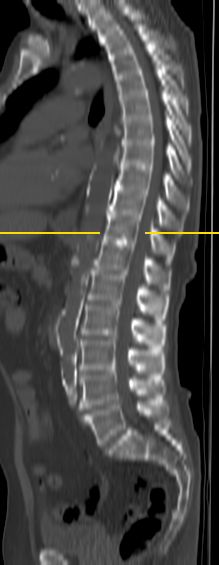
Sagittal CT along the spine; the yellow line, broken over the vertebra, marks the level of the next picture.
The slice is at T11.
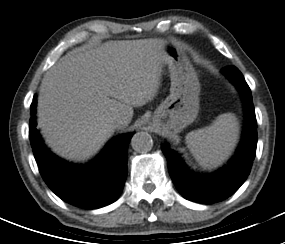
CT, axial slice, soft-tissue window.
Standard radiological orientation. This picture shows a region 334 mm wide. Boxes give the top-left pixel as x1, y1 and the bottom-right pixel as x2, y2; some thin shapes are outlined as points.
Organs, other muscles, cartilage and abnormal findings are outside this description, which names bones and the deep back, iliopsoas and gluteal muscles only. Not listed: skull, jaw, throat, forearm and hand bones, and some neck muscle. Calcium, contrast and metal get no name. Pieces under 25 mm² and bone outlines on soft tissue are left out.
Structures:
Part of T10: x1=149 y1=214 x2=155 y2=221
T11 vertebra: x1=127 y1=155 x2=173 y2=207
Left 6th rib: x1=217 y1=42 x2=231 y2=57
Left 7th rib: x1=245 y1=75 x2=254 y2=89
Left 8th rib: x1=255 y1=108 x2=261 y2=124
Left 9th rib: x1=256 y1=140 x2=261 y2=159
Left 10th rib: x1=228 y1=181 x2=248 y2=202
Left 11th rib: x1=176 y1=196 x2=206 y2=209 and x1=166 y1=183 x2=170 y2=191
Right 6th rib: x1=44 y1=59 x2=52 y2=69
Right 7th rib: x1=24 y1=91 x2=32 y2=108
Right 8th rib: x1=22 y1=123 x2=27 y2=139
Right 9th rib: x1=29 y1=155 x2=37 y2=174
Right 10th rib: x1=47 y1=191 x2=66 y2=208
Right 11th rib: x1=91 y1=199 x2=122 y2=214
Left deep back muscles: x1=156 y1=204 x2=199 y2=221
Right deep back muscles: x1=101 y1=205 x2=146 y2=224